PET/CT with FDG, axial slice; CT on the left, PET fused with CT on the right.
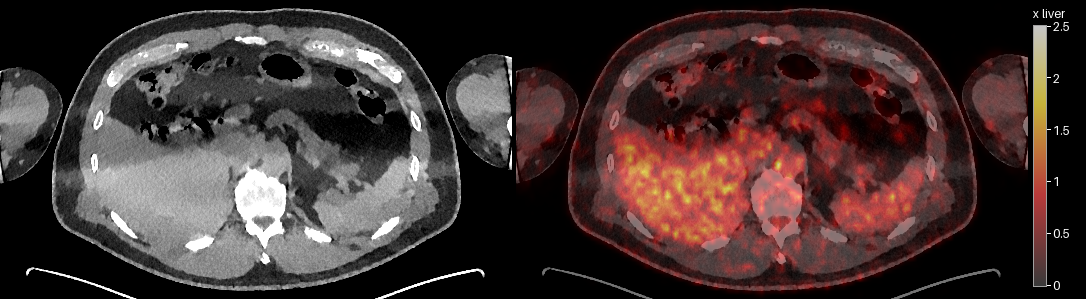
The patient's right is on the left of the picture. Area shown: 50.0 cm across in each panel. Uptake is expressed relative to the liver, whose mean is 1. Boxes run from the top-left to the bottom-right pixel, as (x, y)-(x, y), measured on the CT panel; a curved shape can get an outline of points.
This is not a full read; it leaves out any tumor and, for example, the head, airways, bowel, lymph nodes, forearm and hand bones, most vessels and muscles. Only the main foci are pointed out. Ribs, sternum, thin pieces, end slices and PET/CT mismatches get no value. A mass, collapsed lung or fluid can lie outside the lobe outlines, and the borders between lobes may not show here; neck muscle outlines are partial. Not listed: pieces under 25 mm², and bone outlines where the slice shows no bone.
Abdomen.
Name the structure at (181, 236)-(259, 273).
Right deep back muscles, mean uptake 0.3 times the liver's.
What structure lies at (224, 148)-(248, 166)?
Inferior vena cava, mean uptake 0.9 times the liver's.
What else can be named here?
Vertebra: (235, 171)-(286, 218) and outline (278, 222) (280, 230) (269, 237) (264, 249) (259, 237) (245, 229) (247, 225) (255, 225) (259, 230) (264, 231) (270, 225) and (262, 253)-(269, 263); mean uptake 0.5 times the liver's
Right ribs: (107, 73)-(114, 85) and (94, 111)-(102, 128) and (92, 154)-(97, 172) and (111, 211)-(134, 236) and (184, 237)-(215, 249)
Liver: (98, 118)-(264, 238); mean uptake on this slice 1.0 times the whole liver's mean
Left deep back muscles: (269, 234)-(344, 270); mean uptake 0.2 times the liver's
Aorta: (261, 153)-(289, 175); mean uptake 0.8 times the liver's
Left humerus: (508, 116)-(511, 135)
Left ribs: (397, 71)-(400, 81) and (411, 111)-(419, 130) and (411, 157)-(417, 179) and (372, 217)-(399, 238) and (304, 229)-(331, 241)
Pancreas: outline (279, 108) (289, 108) (303, 118) (322, 141) (337, 144) (338, 161) (308, 163) (299, 147) (298, 130) (291, 124) (270, 120) (270, 115); mean uptake 0.5 times the liver's
Stomach: (259, 52)-(311, 86) and (238, 105)-(248, 114); mean uptake 0.1 times the liver's
Portal and splenic vein: (335, 171)-(347, 190) and (229, 132)-(244, 138) and (356, 179)-(369, 187)
Spleen: (315, 158)-(407, 232); mean uptake 0.8 times the liver's